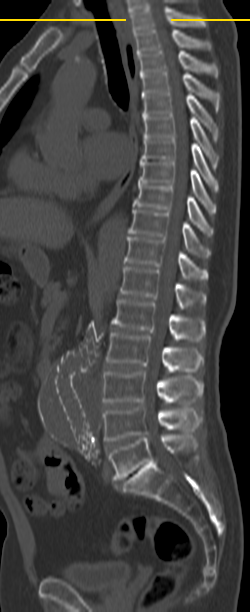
Sagittal CT along the spine; the yellow line, broken over the vertebra, marks the level of the next picture.
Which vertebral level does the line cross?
The line crosses the T1 vertebral body.
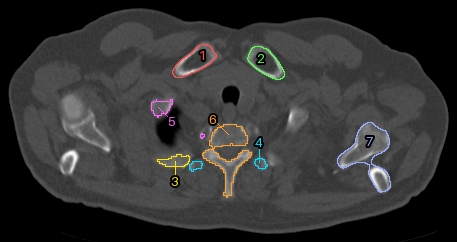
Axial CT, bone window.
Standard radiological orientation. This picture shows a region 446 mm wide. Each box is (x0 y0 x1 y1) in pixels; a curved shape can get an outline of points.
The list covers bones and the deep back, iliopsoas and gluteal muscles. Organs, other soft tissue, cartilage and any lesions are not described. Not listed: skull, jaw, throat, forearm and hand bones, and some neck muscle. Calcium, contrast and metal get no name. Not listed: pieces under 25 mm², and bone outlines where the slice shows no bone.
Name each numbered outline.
1: right clavicle
2: left clavicle
3: right 2nd rib
4: T2 vertebra
5: right 1st rib
6: T1 vertebra
7: left scapula
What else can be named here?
Left 1st rib: (285 107 307 132)
Left 2nd rib: (268 154 276 164)
Right humerus: (58 91 89 122)
Right scapula: (62 109 112 151) and (58 149 78 174)
Left deep back muscles: (237 165 267 195)
Right deep back muscles: (187 165 221 194)